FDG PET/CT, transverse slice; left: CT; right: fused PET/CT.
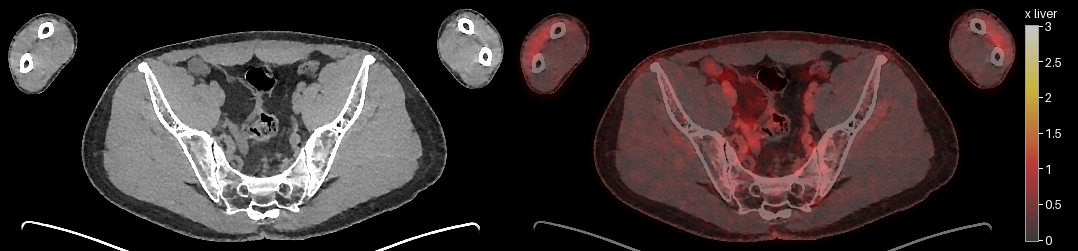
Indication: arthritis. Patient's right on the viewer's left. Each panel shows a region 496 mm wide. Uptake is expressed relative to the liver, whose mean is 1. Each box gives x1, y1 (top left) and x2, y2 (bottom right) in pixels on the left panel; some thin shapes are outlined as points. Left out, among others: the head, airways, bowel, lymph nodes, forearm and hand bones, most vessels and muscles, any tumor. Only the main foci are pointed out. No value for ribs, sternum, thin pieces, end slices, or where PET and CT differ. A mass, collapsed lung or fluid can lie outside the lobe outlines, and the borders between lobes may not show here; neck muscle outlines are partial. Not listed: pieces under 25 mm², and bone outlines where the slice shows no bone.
Pelvic level.
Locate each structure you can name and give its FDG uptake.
Outlined structures:
- Left iliac artery: x1=297 y1=82 x2=304 y2=89
- Right iliac artery: x1=210 y1=81 x2=218 y2=89
- Left iliac vein: x1=293 y1=93 x2=299 y2=112
- Right iliac vein: x1=217 y1=88 x2=224 y2=103
- Left deep back muscles: x1=282 y1=215 x2=287 y2=220
- Left gluteus maximus: outline 405,138 415,145 415,163 403,180 351,201 321,220 308,221 305,218 308,205 337,179 383,158; mean uptake 0.2 times the liver's
- Right gluteus maximus: outline 108,153 207,196 226,216 226,224 223,228 216,228 122,188 108,168; mean uptake 0.2 times the liver's
- Left gluteus medius: outline 385,76 392,79 400,93 407,125 406,137 334,174 334,165 342,153 376,112; mean uptake 0.2 times the liver's
- Right gluteus medius: x1=110 y1=85 x2=190 y2=177; mean uptake 0.3 times the liver's
- Left gluteus minimus: outline 373,67 384,76 378,101 366,123 350,134 348,130 364,107 368,72; mean uptake 0.3 times the liver's
- Right gluteus minimus: outline 137,75 146,88 153,114 175,139 175,144 157,135 140,115 133,95 133,78; mean uptake 0.3 times the liver's
- Left iliopsoas: x1=299 y1=55 x2=360 y2=126; mean uptake 0.2 times the liver's
- Right iliopsoas: x1=159 y1=67 x2=219 y2=127; mean uptake 0.2 times the liver's
- Left ilium: outline 366,55 371,55 374,60 366,75 362,109 340,140 327,176 316,192 308,195 306,144 317,127 330,123 343,108; mean uptake 0.3 times the liver's
- Right ilium: outline 140,63 147,64 174,114 192,129 204,130 211,138 214,176 219,189 216,199 209,197 179,141 155,114 145,75 139,70; mean uptake 0.3 times the liver's
- Sacrum: x1=214 y1=146 x2=308 y2=220; mean uptake 0.3 times the liver's